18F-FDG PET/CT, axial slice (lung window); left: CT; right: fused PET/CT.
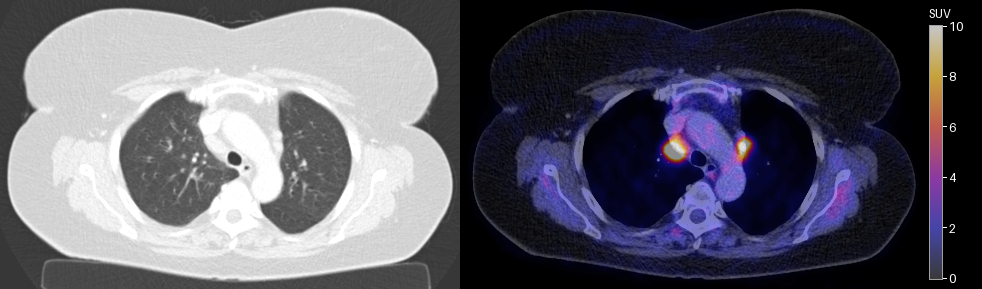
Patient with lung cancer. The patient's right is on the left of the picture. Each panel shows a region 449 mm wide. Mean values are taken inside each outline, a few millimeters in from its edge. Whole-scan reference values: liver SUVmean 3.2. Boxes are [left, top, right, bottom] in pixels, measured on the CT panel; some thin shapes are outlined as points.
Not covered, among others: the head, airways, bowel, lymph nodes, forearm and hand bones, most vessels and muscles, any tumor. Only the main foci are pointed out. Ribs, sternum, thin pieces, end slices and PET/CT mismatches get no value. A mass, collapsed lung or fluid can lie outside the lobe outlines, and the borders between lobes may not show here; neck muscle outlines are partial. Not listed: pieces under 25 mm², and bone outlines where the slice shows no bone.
Thoracic level.
Anatomy and uptake:
- Left lower lobe: [260, 203, 324, 232]; SUVmean 0.6, well below the liver
- Left upper lobe: [269, 92, 351, 216]; SUVmean 0.5 outside the focus, well below the liver
- Right upper lobe: [120, 92, 239, 225]; SUVmean 0.5 outside the focus, well below the liver
- Aorta: [224, 112, 280, 200]; SUVmean 2.2, below the liver
- Left deep back muscles: [238, 230, 270, 249]; SUVmean 1.6
- Right deep back muscles: [194, 227, 227, 249]; SUVmean 1.9
- Left scapula: outline 379,170 384,170 385,176 374,184 370,200 348,222 343,237 332,242 331,239 368,199 372,177
- Right scapula: outline 84,164 92,169 97,193 135,231 134,237 120,230 119,218 95,194 92,180 80,171 80,166
- Sternum: [209, 78, 263, 98]
- Vertebra: [212, 183, 260, 236]; SUVmean 1.7
- Right ribs: [138, 90, 168, 112] and [111, 133, 119, 171] and [120, 189, 143, 222] and [210, 199, 217, 212]
- Left ribs: [301, 87, 330, 106] and [349, 133, 359, 160] and [331, 184, 353, 220] and [252, 203, 261, 217]
Focal uptake at the edge of the right upper lobe, at [198, 131, 224, 162]: peak above SUV 10, the top of the scale. Focal uptake at the edge of the left upper lobe, at [271, 136, 288, 161]: peak above SUV 10, the top of the scale.